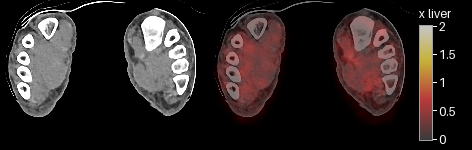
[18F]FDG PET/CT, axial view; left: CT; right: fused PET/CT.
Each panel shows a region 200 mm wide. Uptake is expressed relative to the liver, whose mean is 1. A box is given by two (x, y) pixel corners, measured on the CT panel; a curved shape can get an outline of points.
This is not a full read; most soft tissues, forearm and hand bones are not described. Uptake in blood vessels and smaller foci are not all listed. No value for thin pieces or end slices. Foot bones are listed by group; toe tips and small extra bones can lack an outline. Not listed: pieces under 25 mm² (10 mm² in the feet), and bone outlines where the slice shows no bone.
Ankle or foot level.
Left metatarsals (142, 16)-(189, 95): about 0.2 x liver. The right metatarsals are at (16, 34)-(34, 99) and (36, 17)-(57, 39), about 0.2 x liver.